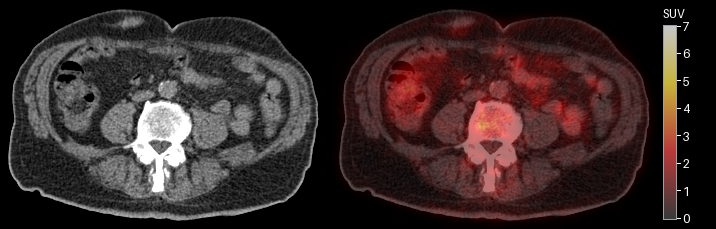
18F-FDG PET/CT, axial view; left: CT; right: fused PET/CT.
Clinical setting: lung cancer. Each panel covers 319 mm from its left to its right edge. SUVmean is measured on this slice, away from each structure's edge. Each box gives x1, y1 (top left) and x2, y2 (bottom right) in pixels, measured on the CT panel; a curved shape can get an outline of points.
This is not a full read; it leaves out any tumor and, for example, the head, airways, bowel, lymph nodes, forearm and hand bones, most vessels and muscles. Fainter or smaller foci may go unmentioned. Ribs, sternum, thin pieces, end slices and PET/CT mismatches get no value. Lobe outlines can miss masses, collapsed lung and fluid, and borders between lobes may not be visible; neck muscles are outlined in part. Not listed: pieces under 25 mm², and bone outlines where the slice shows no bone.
The slice passes through the abdomen.
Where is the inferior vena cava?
At x1=133 y1=90 x2=154 y2=100.
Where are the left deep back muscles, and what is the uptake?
At x1=167 y1=161 x2=221 y2=200; SUVmean about 0.9.
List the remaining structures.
Left psoas: x1=193 y1=110 x2=224 y2=146; SUVmean about 0.8
Vertebrae (parts of two levels): x1=126 y1=103 x2=187 y2=191 and x1=141 y1=153 x2=152 y2=163 and x1=165 y1=155 x2=177 y2=165; SUVmean about 2.4
Aorta: x1=158 y1=81 x2=177 y2=97; SUVmean about 1.4
Right psoas: x1=102 y1=103 x2=134 y2=142; SUVmean about 0.9
Right deep back muscles: x1=93 y1=156 x2=152 y2=195; SUVmean about 0.7